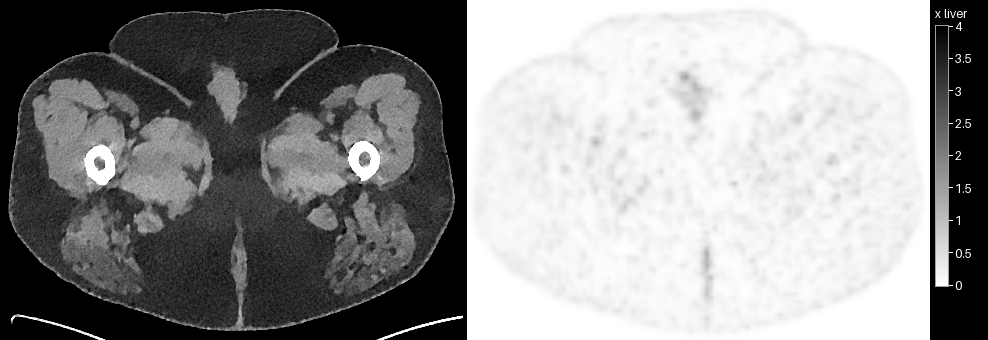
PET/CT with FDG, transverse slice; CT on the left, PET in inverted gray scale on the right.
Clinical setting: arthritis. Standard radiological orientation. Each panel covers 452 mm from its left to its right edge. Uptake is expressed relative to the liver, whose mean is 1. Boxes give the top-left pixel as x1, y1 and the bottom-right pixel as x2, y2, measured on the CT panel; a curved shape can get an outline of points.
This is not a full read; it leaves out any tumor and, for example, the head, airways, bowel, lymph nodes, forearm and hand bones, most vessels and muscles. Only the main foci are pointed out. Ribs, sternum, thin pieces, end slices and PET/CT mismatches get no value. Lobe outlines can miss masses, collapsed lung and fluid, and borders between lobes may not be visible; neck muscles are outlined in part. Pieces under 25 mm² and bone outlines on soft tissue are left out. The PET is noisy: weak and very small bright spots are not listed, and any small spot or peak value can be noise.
Level of the upper thighs, below the pelvic bones.
The left gluteus maximus is at x1=337 y1=216 x2=405 y2=285, mean uptake 0.2 times the liver's. The right gluteus maximus is at x1=70 y1=213 x2=132 y2=287, mean uptake 0.2 times the liver's. Left femur, x1=348 y1=139 x2=381 y2=180, mean uptake 0.3 times the liver's. The right femur is at x1=84 y1=144 x2=115 y2=184, mean uptake 0.2 times the liver's.